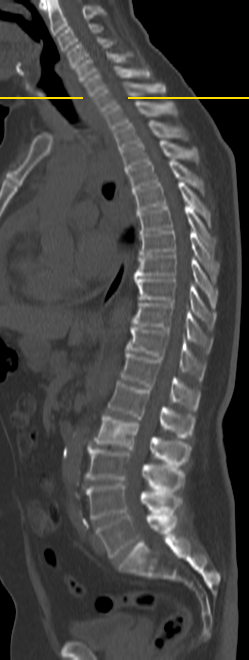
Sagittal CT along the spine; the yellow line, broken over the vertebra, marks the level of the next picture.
The line crosses the C7 vertebral body.
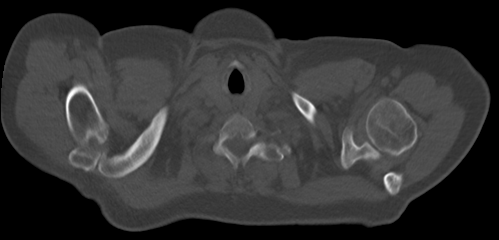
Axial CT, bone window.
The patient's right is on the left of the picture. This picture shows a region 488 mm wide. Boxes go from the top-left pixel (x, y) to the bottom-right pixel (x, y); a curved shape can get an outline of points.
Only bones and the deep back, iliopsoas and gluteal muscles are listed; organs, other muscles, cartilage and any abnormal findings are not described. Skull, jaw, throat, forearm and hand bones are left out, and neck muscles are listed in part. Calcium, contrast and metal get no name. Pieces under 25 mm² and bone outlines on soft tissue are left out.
| Structure | Location |
|---|---|
| C7 vertebra | outline (232, 119) (246, 119) (257, 128) (252, 138) (233, 136) (221, 142) (238, 159) (250, 148) (257, 150) (243, 166) (239, 161) (235, 169) (225, 155) (213, 150) (214, 141) (199, 139) (204, 136) (217, 139) (222, 125) |
| part of T1 | (252, 144) to (283, 161) |
| left 1st rib | (282, 146) to (290, 152) |
| left clavicle | (293, 93) to (317, 126) |
| right clavicle | outline (162, 109) (166, 110) (165, 120) (157, 143) (145, 161) (116, 177) (98, 170) (103, 152) (108, 156) (123, 153) |
| left humerus | (366, 99) to (417, 156) |
| right humerus | (65, 81) to (107, 145) |
| left scapula | (340, 127) to (382, 168) and (383, 172) to (403, 193) |
| right scapula | (69, 143) to (103, 170) |
| left deep back muscles | (246, 160) to (274, 190) |
| right deep back muscles | (201, 157) to (231, 187) |